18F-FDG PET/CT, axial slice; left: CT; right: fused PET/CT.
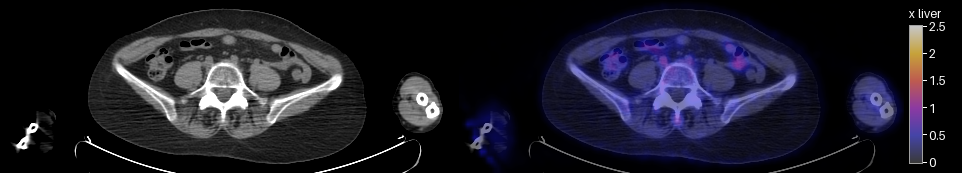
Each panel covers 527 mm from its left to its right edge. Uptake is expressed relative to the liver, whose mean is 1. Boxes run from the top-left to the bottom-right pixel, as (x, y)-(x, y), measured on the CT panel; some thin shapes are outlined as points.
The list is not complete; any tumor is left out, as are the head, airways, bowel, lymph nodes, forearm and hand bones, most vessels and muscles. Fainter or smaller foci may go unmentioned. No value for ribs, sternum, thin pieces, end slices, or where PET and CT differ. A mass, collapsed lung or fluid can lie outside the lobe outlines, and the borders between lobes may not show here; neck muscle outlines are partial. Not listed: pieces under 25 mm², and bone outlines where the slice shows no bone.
Lower abdomen, at the iliac crests.
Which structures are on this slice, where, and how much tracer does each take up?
Left common iliac artery at (231, 55)-(238, 62). The right iliac artery is at (206, 56)-(212, 61). Left common iliac vein at (224, 59)-(235, 64). The right common iliac vein is at (203, 60)-(210, 67). The left deep back muscles are at (228, 110)-(265, 137), mean uptake 0.3 times the liver's. Right deep back muscles, (177, 105)-(218, 136), mean uptake 0.3 times the liver's. Left gluteus medius, (280, 92)-(326, 118), mean uptake 0.2 times the liver's. Right gluteus medius at outline (130, 83) (141, 88) (151, 96) (160, 105) (161, 111) (157, 110) (136, 93) (130, 86). Left psoas (250, 64)-(278, 89): mean uptake 0.2 times the liver's. The right psoas is at (174, 62)-(202, 87), mean uptake 0.3 times the liver's. Left ilium, outline (337, 74) (341, 78) (335, 88) (291, 103) (272, 123) (267, 120) (275, 100) (310, 90), mean uptake 0.5 times the liver's. Right ilium at outline (116, 63) (155, 91) (170, 98) (173, 101) (175, 118) (168, 119) (163, 107) (151, 95) (118, 72). Sacrum at (200, 98)-(205, 104) and (242, 98)-(246, 103). Vertebra outline (218, 64) (228, 64) (236, 68) (245, 86) (259, 98) (256, 99) (251, 94) (242, 96) (242, 106) (228, 108) (223, 120) (222, 112) (217, 107) (203, 107) (207, 99) (204, 94) (191, 96) (204, 85) (209, 72): mean uptake 0.6 times the liver's.